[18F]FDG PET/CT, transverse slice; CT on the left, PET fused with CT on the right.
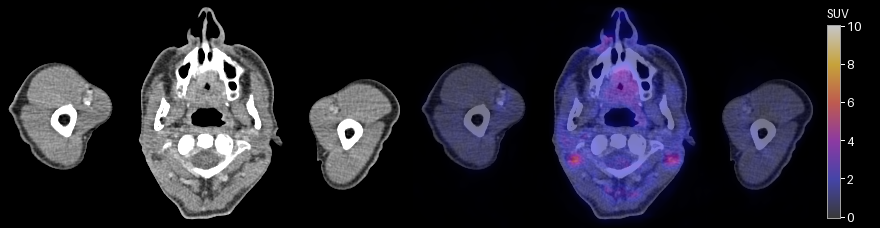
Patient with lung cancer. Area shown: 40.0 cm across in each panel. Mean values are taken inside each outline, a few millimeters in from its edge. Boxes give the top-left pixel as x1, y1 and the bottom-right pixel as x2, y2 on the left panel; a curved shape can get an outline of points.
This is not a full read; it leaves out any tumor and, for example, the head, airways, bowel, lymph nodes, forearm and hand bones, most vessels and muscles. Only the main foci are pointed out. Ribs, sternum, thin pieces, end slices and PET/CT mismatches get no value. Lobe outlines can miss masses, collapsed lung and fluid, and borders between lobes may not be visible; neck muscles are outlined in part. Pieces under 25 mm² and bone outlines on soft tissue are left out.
Level of the upper cervical spine.
On this slice:
- Left humerus: x1=337 y1=119 x2=362 y2=149; mean SUV 0.7
- Right humerus: x1=51 y1=105 x2=76 y2=136; mean SUV 0.5
- Cervical vertebrae (parts of two levels): x1=215 y1=134 x2=233 y2=154 and x1=198 y1=134 x2=213 y2=147 and x1=178 y1=135 x2=193 y2=153 and x1=237 y1=140 x2=249 y2=153 and x1=163 y1=143 x2=169 y2=148 and x1=194 y1=159 x2=229 y2=178
A focus of increased uptake lies at the level of the upper neck, far right of the midline, at x1=157 y1=155 x2=166 y2=163; SUV up to 5.3 here. A focus of increased uptake lies at the level of the upper neck, far left of the midline, at x1=254 y1=156 x2=264 y2=162; SUV up to 4.4 here.